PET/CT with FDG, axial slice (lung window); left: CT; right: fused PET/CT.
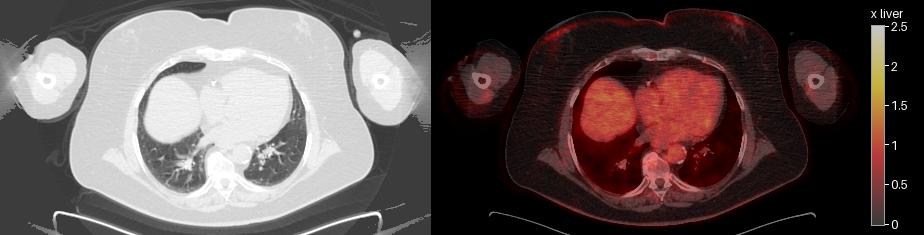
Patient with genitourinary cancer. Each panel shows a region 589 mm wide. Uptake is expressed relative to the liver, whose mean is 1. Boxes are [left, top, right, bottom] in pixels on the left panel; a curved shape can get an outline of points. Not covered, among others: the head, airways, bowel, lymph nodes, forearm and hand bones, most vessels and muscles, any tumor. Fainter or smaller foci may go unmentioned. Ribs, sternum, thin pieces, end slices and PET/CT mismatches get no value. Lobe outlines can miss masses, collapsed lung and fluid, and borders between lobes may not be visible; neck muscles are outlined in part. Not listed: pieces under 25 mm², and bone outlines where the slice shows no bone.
Level of the lung bases and upper abdomen.
Anatomy and uptake:
- Liver: [147, 78, 199, 139]; here 1.0 times the whole liver's mean
- Lower lobe of the left lung: [243, 130, 305, 186]; about 0.4 x liver
- Lower lobe of the right lung: [137, 94, 213, 193]; about 0.4 x liver
- Middle lobe of the right lung: outline 181,62 203,63 205,68 198,74 163,77 154,85 150,93 146,93 159,74
- Upper lobe of the left lung: [279, 76, 305, 131]; about 0.2 x liver
- Heart muscle: outline 268,76 280,77 286,82 289,103 279,127 264,136 260,135 259,131 268,128 280,113 283,103 282,85 276,81 269,82 259,89 254,101 244,103 240,100 257,82; about 0.7 x liver
- Left atrium: [211, 118, 258, 143]; about 0.9 x liver
- Right atrium: [199, 86, 224, 124]; about 0.8 x liver
- Left ventricle: [237, 82, 282, 131]; about 0.9 x liver
- Right ventricle: [220, 68, 268, 99]; about 0.9 x liver
- Aorta: [232, 144, 251, 163] and [224, 104, 233, 117]; about 0.9 x liver
- Left paraspinal muscles: [231, 190, 259, 201]; about 0.3 x liver
- Right paraspinal muscles: [193, 191, 223, 205]; about 0.3 x liver
- Left humerus: [373, 73, 389, 88]; about 0.3 x liver
- Right humerus: [37, 72, 55, 88]; about 0.3 x liver
- Sternum: [210, 49, 229, 60]
- Vertebrae (parts of two levels): [208, 158, 235, 187] and [219, 188, 232, 199]; about 0.7 x liver
- Right ribs: [158, 59, 174, 71] and [135, 89, 143, 106] and [133, 134, 145, 172] and [189, 177, 213, 196]
- Left ribs: [267, 58, 289, 71] and [301, 93, 309, 109] and [303, 133, 311, 165] and outline 236,174 249,184 264,189 251,190 244,187 235,179